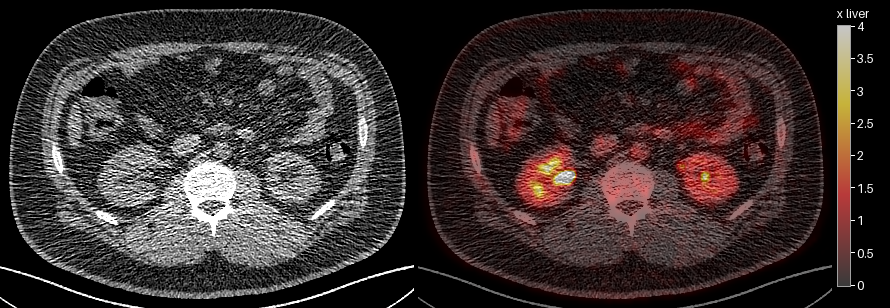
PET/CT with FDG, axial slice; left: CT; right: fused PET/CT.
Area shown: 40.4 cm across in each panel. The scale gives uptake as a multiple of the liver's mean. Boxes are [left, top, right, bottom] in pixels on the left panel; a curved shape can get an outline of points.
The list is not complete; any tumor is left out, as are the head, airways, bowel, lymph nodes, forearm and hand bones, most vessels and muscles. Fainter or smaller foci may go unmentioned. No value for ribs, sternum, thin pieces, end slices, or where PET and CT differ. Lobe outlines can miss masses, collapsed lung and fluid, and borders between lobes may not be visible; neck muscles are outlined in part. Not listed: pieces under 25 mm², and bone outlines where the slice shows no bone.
The slice passes through the abdomen.
[{"structure": "left kidney", "location": "[268, 151, 321, 204]", "uptake": "about 1.2 x liver"}, {"structure": "right kidney", "location": "[98, 143, 157, 207]", "uptake": "about 1.6 x liver"}, {"structure": "liver", "location": "[66, 100, 83, 150]"}, {"structure": "aorta", "location": "[213, 142, 230, 159]", "uptake": "about 0.8 x liver"}, {"structure": "IVC", "location": "[172, 134, 198, 156]", "uptake": "about 0.8 x liver"}, {"structure": "left paraspinal muscles", "location": "[220, 214, 297, 264]", "uptake": "about 0.2 x liver"}, {"structure": "right paraspinal muscles", "location": "[129, 224, 208, 264]", "uptake": "about 0.2 x liver"}, {"structure": "left psoas muscle", "location": "[238, 171, 259, 200]", "uptake": "about 0.2 x liver"}, {"structure": "right psoas muscle", "location": "[164, 178, 183, 208]", "uptake": "about 0.3 x liver"}, {"structure": "vertebra", "location": "[183, 164, 236, 234]", "uptake": "about 0.8 x liver"}, {"structure": "right ribs", "location": "[52, 143, 62, 171] and [97, 211, 116, 223]"}, {"structure": "left ribs", "location": "[358, 118, 366, 145] and [314, 200, 334, 217]"}]
Increased uptake in or close to the left kidney lies at [283, 171, 291, 182]; up to 3.8 x liver. Increased uptake in or close to the right kidney lies at [112, 181, 125, 197] and [119, 157, 157, 185]; highest among them: peak above the display maximum of 4 x liver.